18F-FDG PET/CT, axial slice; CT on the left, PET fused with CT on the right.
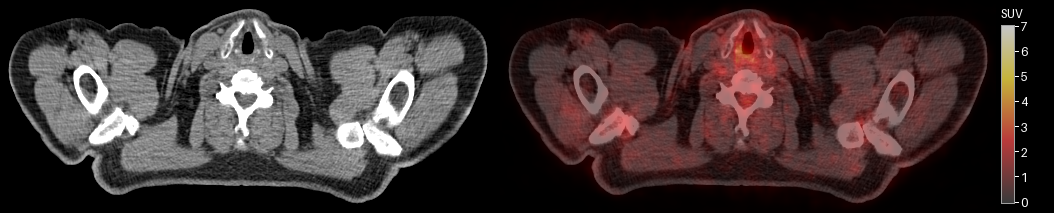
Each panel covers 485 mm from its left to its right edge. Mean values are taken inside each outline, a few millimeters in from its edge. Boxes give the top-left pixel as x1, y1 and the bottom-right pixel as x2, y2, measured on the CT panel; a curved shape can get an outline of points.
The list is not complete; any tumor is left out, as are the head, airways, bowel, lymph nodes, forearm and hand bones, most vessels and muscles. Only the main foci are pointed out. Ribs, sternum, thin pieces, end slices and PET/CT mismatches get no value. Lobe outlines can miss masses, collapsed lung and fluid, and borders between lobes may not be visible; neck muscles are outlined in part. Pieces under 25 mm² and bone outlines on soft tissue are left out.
Level of the middle cervical spine.
Left deep back muscles (part) x1=250 y1=110 x2=279 y2=146: SUVmean about 1.0. The right deep back muscles (part) are at x1=207 y1=110 x2=232 y2=142, SUVmean about 1.0. Left clavicle x1=338 y1=123 x2=364 y2=147: SUVmean about 1.1. The right clavicle is at x1=127 y1=117 x2=137 y2=132. Left humerus, x1=373 y1=69 x2=414 y2=125, SUVmean about 0.8. Right humerus x1=73 y1=64 x2=107 y2=113: SUVmean about 0.6. Left scapula x1=363 y1=117 x2=400 y2=154: SUVmean about 1.0. The right scapula is at x1=90 y1=107 x2=126 y2=143, SUVmean about 1.5. The cervical vertebrae (parts of two levels) are at x1=235 y1=70 x2=256 y2=79 and outline 234,76 244,84 259,79 262,90 271,88 271,102 256,107 247,116 246,134 240,128 236,129 240,118 235,107 217,96 221,84 226,87 233,85.
There is a focus of increased uptake in the middle of the neck, near the midline, in front of the spine (peak SUV 3.4 in this picture), at x1=236 y1=45 x2=253 y2=61.